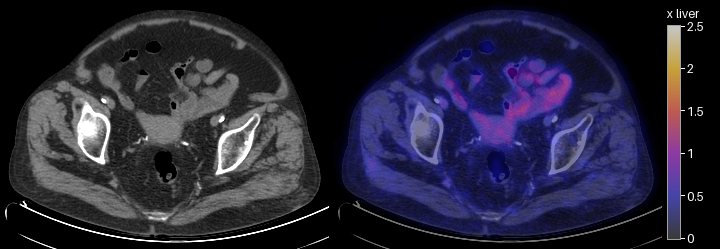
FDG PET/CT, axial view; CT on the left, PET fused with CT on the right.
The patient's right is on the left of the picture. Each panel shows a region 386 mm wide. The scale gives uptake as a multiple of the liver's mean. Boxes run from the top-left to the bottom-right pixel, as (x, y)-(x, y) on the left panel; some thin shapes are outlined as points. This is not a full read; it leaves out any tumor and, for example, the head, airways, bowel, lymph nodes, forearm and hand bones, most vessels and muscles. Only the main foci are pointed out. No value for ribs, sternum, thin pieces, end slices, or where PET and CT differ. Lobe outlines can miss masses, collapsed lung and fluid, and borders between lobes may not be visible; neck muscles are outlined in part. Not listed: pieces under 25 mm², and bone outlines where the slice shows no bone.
The slice passes through the pelvis.
Left external iliac artery: (218, 114)-(224, 121). Right external iliac or femoral artery: (102, 96)-(108, 102). Left external iliac vein: (210, 116)-(218, 126). The right external iliac or femoral vein is at (107, 99)-(114, 109). The left gluteus maximus is at outline (285, 172) (293, 174) (296, 179) (295, 187) (289, 192) (223, 207) (194, 221) (177, 222) (175, 219) (178, 214) (207, 196) (263, 175), mean uptake 0.3 times the liver's. Right gluteus maximus, outline (35, 155) (63, 172) (113, 192) (130, 206) (132, 215) (122, 217) (106, 212) (74, 195) (43, 185) (36, 179) (32, 169) (31, 163), mean uptake 0.3 times the liver's. Left gluteus medius, (254, 121)-(300, 172), mean uptake 0.3 times the liver's. Right gluteus medius, (27, 103)-(54, 157), mean uptake 0.4 times the liver's. Left gluteus minimus, outline (271, 118) (279, 123) (269, 143) (250, 166) (240, 170) (240, 165) (260, 136) (263, 123), mean uptake 0.3 times the liver's. Right gluteus minimus (51, 104)-(80, 153): mean uptake 0.4 times the liver's. Left iliopsoas at outline (259, 105) (265, 106) (262, 113) (254, 114) (236, 128) (225, 128) (228, 122). Right iliopsoas: outline (71, 89) (91, 95) (106, 107) (106, 113) (99, 113) (85, 100) (76, 99) (71, 94). Left hip bone, (217, 115)-(260, 174), mean uptake 0.3 times the liver's. The right ilium and acetabulum are at (77, 102)-(109, 163), mean uptake 0.2 times the liver's. Coccyx or lowest sacrum at (150, 212)-(166, 219).